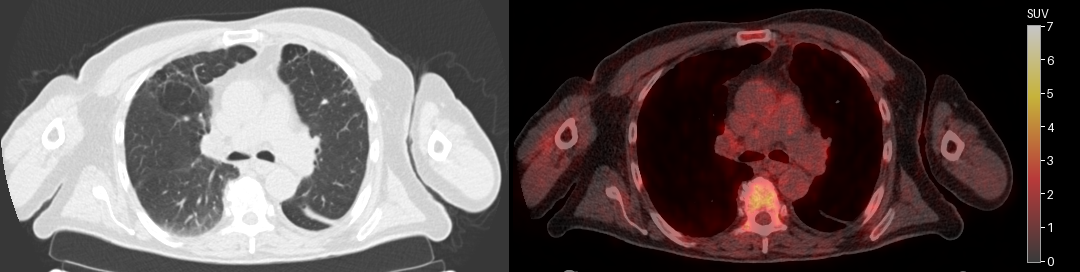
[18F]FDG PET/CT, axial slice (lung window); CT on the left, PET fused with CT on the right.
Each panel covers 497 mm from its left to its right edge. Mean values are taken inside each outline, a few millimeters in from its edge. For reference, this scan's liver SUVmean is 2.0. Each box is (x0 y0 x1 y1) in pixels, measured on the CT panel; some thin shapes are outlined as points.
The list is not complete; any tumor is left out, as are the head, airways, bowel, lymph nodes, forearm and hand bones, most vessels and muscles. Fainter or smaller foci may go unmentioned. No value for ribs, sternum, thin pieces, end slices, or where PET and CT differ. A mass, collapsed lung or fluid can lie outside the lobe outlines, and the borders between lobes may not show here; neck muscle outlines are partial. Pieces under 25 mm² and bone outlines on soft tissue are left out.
The slice passes through the chest.
On this slice:
Left lower lobe: (281 198 331 231)
Right lower lobe: (134 164 239 236); SUVmean about 0.6, well below the liver
Right middle lobe: (135 135 168 168)
Left upper lobe: (277 44 368 223); SUVmean about 0.4, well below the liver
Right upper lobe: (124 44 254 186); SUVmean about 0.4, well below the liver
Aorta: (221 81 260 119) and (266 167 297 199); SUVmean about 1.4, below the liver
Pulmonary artery: outline 272,93 282,93 287,97 288,128 307,149 310,160 307,168 300,171 284,162 267,139 239,149 223,146 263,111; SUVmean about 1.3, below the liver
Left deep back muscles: (257 232 291 248); SUVmean about 0.8
Right deep back muscles: (212 234 247 251); SUVmean about 1.2
Left humerus: (428 130 450 161); SUVmean about 0.9
Right humerus: (42 118 64 149); SUVmean about 1.1
Left scapula: (357 209 380 239)
Right scapula: (93 186 133 233)
Sternum: (223 29 257 44)
Vertebrae (parts of two levels): (238 178 263 194) and (218 183 273 234) and (249 237 254 253); SUVmean about 3.3
Right ribs: (126 72 146 100) and (117 123 122 143) and (118 163 128 191) and outline 138,214 146,215 158,229 168,235 169,240 174,243 182,243 177,246 167,245 144,226
Left ribs: (329 52 354 77) and (366 98 376 120) and (371 141 377 160) and (349 187 370 223)